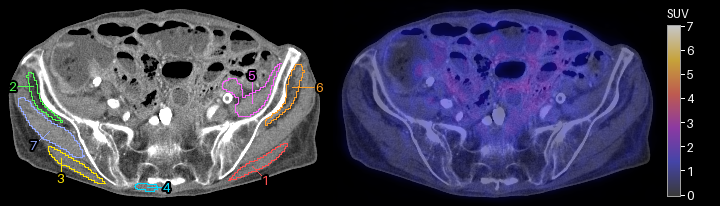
18F-FDG PET/CT, transverse slice; CT on the left, PET fused with CT on the right.
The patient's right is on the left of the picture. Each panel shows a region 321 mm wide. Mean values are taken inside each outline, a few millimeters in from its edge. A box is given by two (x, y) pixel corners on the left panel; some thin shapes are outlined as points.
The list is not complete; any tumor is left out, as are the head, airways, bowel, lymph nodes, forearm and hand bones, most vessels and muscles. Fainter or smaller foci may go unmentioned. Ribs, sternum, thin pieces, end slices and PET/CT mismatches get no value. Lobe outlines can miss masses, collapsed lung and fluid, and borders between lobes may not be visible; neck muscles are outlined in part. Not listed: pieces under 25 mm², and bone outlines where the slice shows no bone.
Pelvis.
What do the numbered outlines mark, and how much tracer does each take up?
1: left gluteus maximus, SUVmean 0.7
2: right gluteus minimus
3: right gluteus maximus, SUVmean 0.6
4: right deep back muscles
5: left iliopsoas, SUVmean 1.0
6: left gluteus minimus, SUVmean 0.8
7: right gluteus medius, SUVmean 0.7
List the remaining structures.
Left iliac artery: (223, 93)-(231, 102)
Right iliac artery: (108, 100)-(117, 108)
Left iliac vein: (215, 107)-(228, 120)
Right iliac vein: (109, 109)-(121, 116)
Left gluteus medius: outline (306, 77) (313, 84) (313, 99) (308, 111) (284, 136) (256, 156) (246, 159) (246, 153) (255, 140) (299, 102); SUVmean 0.7
Right iliopsoas: (54, 81)-(110, 117); SUVmean 1.2
Left ilium: outline (289, 49) (298, 50) (299, 57) (285, 80) (284, 102) (261, 121) (236, 166) (218, 179) (220, 163) (215, 159) (215, 150) (226, 126) (251, 117) (268, 102); SUVmean 0.8
Right ilium: outline (31, 52) (42, 53) (45, 71) (57, 99) (78, 117) (99, 123) (99, 131) (111, 147) (113, 183) (92, 165) (72, 123) (52, 111) (41, 99) (37, 73) (23, 62); SUVmean 0.9
Sacrum: (100, 123)-(225, 189); SUVmean 0.8